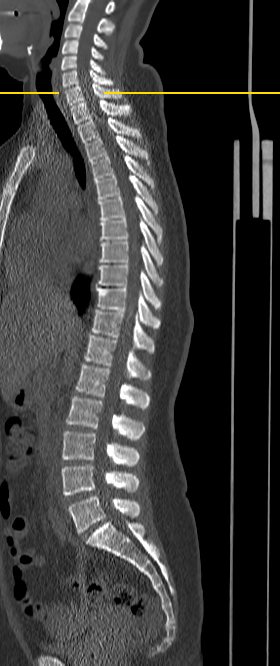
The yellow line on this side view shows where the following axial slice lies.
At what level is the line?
Level: C7.
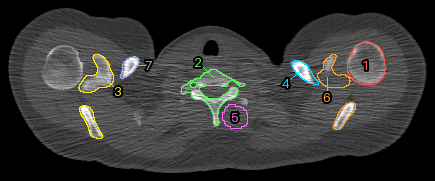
CT, axial slice, bone window.
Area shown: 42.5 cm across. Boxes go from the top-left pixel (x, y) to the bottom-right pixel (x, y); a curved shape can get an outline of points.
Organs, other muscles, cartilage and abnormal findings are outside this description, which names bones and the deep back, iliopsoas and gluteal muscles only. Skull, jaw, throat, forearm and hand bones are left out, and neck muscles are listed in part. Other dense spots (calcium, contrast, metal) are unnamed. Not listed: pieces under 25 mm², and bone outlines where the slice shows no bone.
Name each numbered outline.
1: left humerus
2: C7 vertebra
3: right scapula
4: left clavicle
5: left deep back muscles
6: left scapula
7: right clavicle
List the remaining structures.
Right humerus: (42, 45) to (83, 90)
Right deep back muscles: (182, 104) to (207, 128)